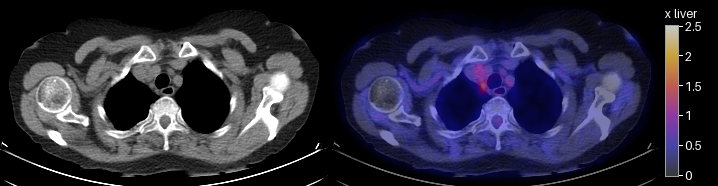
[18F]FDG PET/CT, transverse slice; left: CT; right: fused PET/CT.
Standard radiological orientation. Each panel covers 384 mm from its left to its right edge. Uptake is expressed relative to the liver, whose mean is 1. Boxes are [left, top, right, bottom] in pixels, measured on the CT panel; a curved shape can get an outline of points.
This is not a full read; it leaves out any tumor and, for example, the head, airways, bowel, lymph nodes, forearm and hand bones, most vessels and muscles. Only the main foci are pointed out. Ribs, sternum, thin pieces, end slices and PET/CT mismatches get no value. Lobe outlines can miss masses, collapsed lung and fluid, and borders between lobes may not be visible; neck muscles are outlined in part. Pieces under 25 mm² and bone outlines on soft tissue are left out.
Lower neck and top of the chest.
Structures:
- Left lower lobe: [192, 124, 218, 131]
- Left upper lobe: [176, 61, 227, 124]; mean uptake 0.3 times the liver's
- Right upper lobe: [106, 74, 157, 128]; mean uptake 0.3 times the liver's
- Left deep back muscles: [170, 132, 192, 149]; mean uptake 0.4 times the liver's
- Right deep back muscles: [138, 132, 161, 148]; mean uptake 0.4 times the liver's
- Left clavicle: [179, 43, 200, 56]
- Right clavicle: [128, 46, 155, 64]; mean uptake 0.4 times the liver's
- Left humerus: [266, 71, 290, 96]
- Right humerus: [36, 77, 71, 115]; mean uptake 0.1 times the liver's
- Left scapula: outline 264,87 282,97 269,108 270,114 279,121 277,131 271,138 268,126 260,119 246,128 262,100; mean uptake 0.3 times the liver's
- Right scapula: [56, 105, 87, 125] and [47, 130, 65, 144]
- Vertebrae (parts of two levels): [153, 97, 177, 115] and [165, 114, 186, 132] and [141, 115, 163, 133] and [162, 130, 168, 149]
- Right ribs: [113, 69, 127, 83] and [99, 107, 105, 119] and outline 150,111 152,111 151,120 136,132 124,137 116,137 108,133 111,130 132,130 139,122 149,116
- Left ribs: [204, 61, 221, 78] and [229, 98, 234, 112] and [177, 110, 181, 121] and [213, 126, 227, 137]